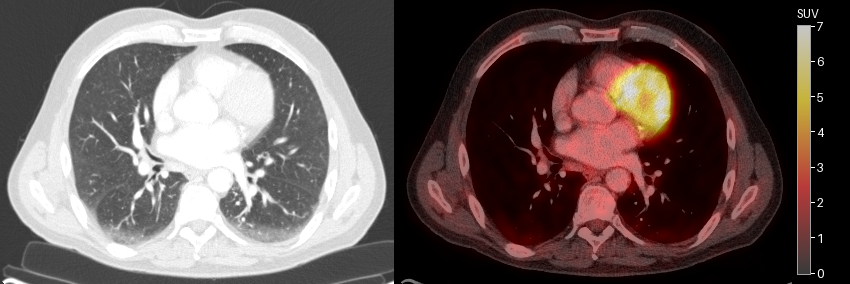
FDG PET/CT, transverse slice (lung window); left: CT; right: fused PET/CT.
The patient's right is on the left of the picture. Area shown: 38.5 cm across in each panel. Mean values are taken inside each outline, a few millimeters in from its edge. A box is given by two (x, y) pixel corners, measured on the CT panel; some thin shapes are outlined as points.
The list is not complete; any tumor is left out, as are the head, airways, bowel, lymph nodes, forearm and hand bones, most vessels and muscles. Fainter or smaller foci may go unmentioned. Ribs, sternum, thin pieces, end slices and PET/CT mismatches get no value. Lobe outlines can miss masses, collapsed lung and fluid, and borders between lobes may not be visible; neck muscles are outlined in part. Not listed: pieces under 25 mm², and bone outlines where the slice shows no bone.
The slice passes through the chest.
The left lower lobe is at (220, 174)-(319, 242), SUVmean 0.7. The right lower lobe is at (89, 169)-(186, 245), SUVmean 0.7. Right middle lobe, (69, 45)-(194, 173), SUVmean 0.5. The left upper lobe is at (224, 43)-(328, 193), SUVmean 0.5. The right upper lobe is at (70, 151)-(126, 208) and (124, 43)-(157, 48), SUVmean 0.5. Myocardium, (213, 68)-(275, 136), SUVmean 6.0. The left atrium is at (170, 120)-(237, 167), SUVmean 1.9. Right atrium, (149, 78)-(174, 127), SUVmean 1.4. The left ventricle is at (229, 82)-(260, 125), SUVmean 4.3. Right ventricle, (176, 54)-(242, 94), SUVmean 1.9. The aorta is at (173, 92)-(212, 122) and (207, 168)-(231, 191), SUVmean 1.7. The left deep back muscles are at (203, 239)-(242, 259), SUVmean 0.8. The right deep back muscles are at (156, 240)-(192, 261), SUVmean 0.7. Left scapula at outline (352, 186) (359, 187) (356, 198) (335, 218) (333, 216) (335, 211) (348, 189). Right scapula: (30, 180)-(53, 211). Sternum at (180, 29)-(221, 41). Vertebrae (parts of two levels): (178, 186)-(215, 222) and (206, 226)-(214, 233) and (183, 228)-(191, 231) and (181, 231)-(214, 251). Right ribs: outline (128, 30) (135, 31) (133, 39) (110, 48) (82, 76) (78, 76) (92, 55) and (61, 145)-(69, 174) and (72, 195)-(86, 227) and (169, 218)-(180, 237) and (107, 245)-(134, 256). The left ribs are at outline (269, 38) (275, 38) (288, 46) (302, 60) (306, 70) (282, 51) (273, 48) (275, 47) (268, 43) and (329, 120)-(336, 148) and (326, 171)-(336, 199) and (292, 212)-(320, 247) and (215, 216)-(243, 243).